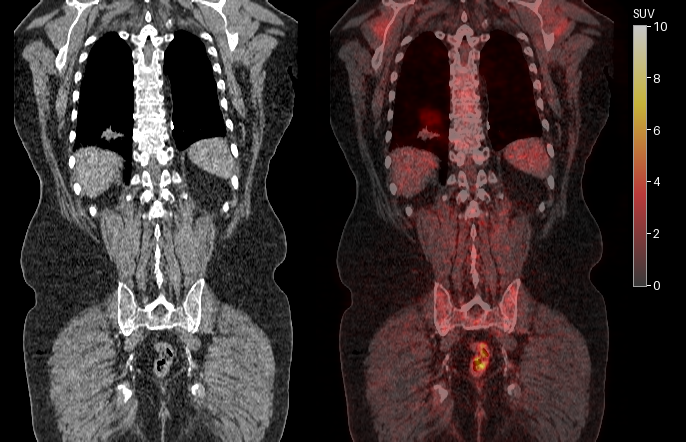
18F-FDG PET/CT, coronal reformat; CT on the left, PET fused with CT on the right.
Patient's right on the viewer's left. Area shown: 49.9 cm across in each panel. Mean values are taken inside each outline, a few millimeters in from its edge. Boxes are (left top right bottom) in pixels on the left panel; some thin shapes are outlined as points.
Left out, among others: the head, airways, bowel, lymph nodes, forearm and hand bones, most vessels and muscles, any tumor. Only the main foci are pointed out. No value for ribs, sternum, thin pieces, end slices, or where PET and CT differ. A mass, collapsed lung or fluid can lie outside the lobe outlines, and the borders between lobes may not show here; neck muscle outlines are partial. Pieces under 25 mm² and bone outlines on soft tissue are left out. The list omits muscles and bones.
The plane lies in the back part of the trunk.
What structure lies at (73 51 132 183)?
Lower lobe of the right lung, mean SUV 0.5.
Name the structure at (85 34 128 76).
Upper lobe of the right lung, mean SUV 0.6.
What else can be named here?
Liver: (76 148 120 196); mean SUV 1.6
Spleen: (188 139 232 177); mean SUV 2.0
Lower lobe of the left lung: (163 32 225 149); mean SUV 0.5
There is also increased uptake at (158 343 171 370) (SUV up to 7.2 here), outside the named organs.